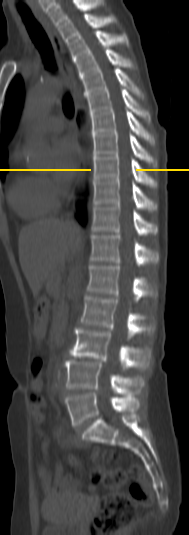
The yellow line on this side view shows where the following axial slice lies.
The slice is at T9.
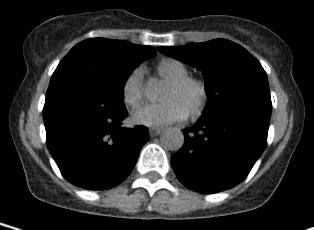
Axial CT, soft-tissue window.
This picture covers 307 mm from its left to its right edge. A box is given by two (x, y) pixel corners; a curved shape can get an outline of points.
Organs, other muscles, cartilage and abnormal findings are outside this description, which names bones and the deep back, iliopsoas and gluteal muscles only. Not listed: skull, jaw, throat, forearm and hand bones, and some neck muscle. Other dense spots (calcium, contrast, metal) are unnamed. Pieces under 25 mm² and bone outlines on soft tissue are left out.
| Structure | Location |
|---|---|
| T9 vertebra | (138, 145)-(167, 176) and (131, 179)-(178, 195) |
| left 5th rib | (262, 63)-(269, 73) |
| left 6th rib | (271, 94)-(276, 108) |
| left 7th rib | (267, 127)-(273, 144) |
| left 8th rib | (246, 162)-(258, 182) |
| left 9th rib | (205, 194)-(226, 201) |
| right 5th rib | (49, 62)-(56, 75) |
| right 6th rib | (38, 96)-(44, 111) |
| right 7th rib | (40, 126)-(45, 142) |
| right 8th rib | (51, 160)-(61, 178) |
| right 9th rib | (78, 192)-(98, 199) |
| sternum | (145, 33)-(172, 44) |
| left deep back muscles | (155, 191)-(197, 211) |
| right deep back muscles | (110, 190)-(146, 208) |